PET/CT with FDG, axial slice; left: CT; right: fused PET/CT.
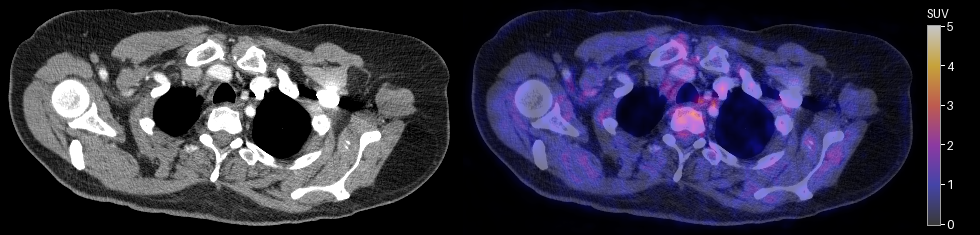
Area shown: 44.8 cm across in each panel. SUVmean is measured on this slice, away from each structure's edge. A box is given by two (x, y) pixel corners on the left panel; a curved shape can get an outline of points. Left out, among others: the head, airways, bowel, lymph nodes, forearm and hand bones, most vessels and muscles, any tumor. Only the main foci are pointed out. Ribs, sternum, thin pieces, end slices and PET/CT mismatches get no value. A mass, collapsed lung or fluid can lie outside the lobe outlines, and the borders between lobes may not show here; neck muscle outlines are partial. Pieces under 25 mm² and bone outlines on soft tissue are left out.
Level of the thoracic inlet.
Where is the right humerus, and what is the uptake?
At (51, 79)-(91, 121); SUVmean 0.6.
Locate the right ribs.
At (151, 84)-(168, 96) and (140, 118)-(155, 133).
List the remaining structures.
Left clavicle: (237, 46)-(266, 73); SUVmean 1.0
Right scapula: (68, 101)-(117, 135) and (68, 140)-(83, 168); SUVmean 0.9
Left scapula: outline (373, 130) (380, 136) (364, 147) (358, 164) (346, 178) (344, 187) (349, 194) (346, 198) (339, 199) (327, 190) (310, 190) (299, 198) (292, 196) (298, 188) (309, 185) (325, 187) (339, 180) (354, 165) (361, 136); SUVmean 1.0
Right deep back muscles: (180, 147)-(213, 176); SUVmean 0.9
Vertebrae (parts of two levels): (208, 107)-(241, 133) and (203, 135)-(211, 140) and (200, 137)-(225, 180) and (231, 138)-(241, 146) and (186, 146)-(196, 151) and (240, 149)-(256, 163); SUVmean 2.1
Left ribs: (279, 75)-(298, 97) and (312, 115)-(328, 134) and (248, 144)-(281, 166) and (287, 152)-(319, 168)
Left upper lobe: (252, 90)-(310, 157); SUVmean 0.5
Right clavicle: (185, 41)-(222, 65); SUVmean 1.3
Right upper lobe: (154, 89)-(201, 134); SUVmean 0.3
Left deep back muscles: (223, 155)-(254, 183); SUVmean 0.7